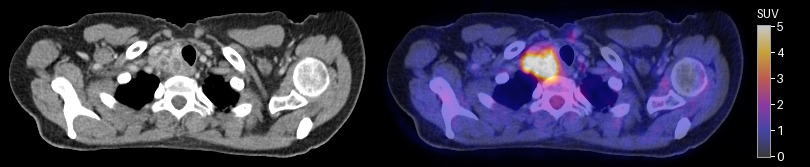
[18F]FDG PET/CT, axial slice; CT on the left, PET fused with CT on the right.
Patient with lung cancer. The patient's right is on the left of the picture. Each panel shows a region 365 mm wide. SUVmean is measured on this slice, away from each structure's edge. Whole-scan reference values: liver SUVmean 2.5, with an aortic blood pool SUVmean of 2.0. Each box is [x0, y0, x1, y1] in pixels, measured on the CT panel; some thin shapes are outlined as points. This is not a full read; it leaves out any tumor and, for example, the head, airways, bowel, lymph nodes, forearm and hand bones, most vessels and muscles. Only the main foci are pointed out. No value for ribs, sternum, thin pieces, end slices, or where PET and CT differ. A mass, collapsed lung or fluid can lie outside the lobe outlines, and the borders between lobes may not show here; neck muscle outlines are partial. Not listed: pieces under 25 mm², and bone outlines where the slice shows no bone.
The slice passes through the thoracic inlet.
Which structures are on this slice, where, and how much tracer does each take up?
| Structure | Location | Uptake |
|---|---|---|
| left upper lobe | [205, 76, 236, 107] | - |
| right upper lobe | [116, 73, 157, 107] | - |
| left thyroid lobe | [185, 41, 201, 53] | - |
| right thyroid lobe | [171, 43, 184, 60] | - |
| left deep back muscles | [183, 113, 210, 134] | SUVmean 1.0 |
| right deep back muscles | [148, 111, 175, 134] | SUVmean 1.1 |
| left clavicle | [222, 46, 243, 70] | - |
| right clavicle | [127, 41, 147, 58] | - |
| left humerus | [293, 58, 328, 98] | SUVmean 0.7 |
| left scapula | [269, 88, 310, 112] and [296, 117, 311, 138] | SUVmean 1.1 |
| right scapula | outline 57,78 67,80 80,103 96,116 77,116 72,125 74,138 68,134 64,100 52,88 52,82 | SUVmean 1.4 |
| vertebrae (parts of two levels) | [165, 76, 196, 90] and [151, 91, 209, 117] | - |
| right ribs | [117, 73, 130, 83] and [155, 85, 163, 97] and [102, 93, 115, 107] | - |
| left ribs | [231, 79, 242, 89] and [196, 88, 210, 107] and [233, 104, 250, 115] | - |
A focus of increased uptake lies in the lower neck or upper chest, right of the midline, next to the spine and the right thyroid lobe, at [144, 50, 180, 80]; peak above SUV 5, the top of the scale.